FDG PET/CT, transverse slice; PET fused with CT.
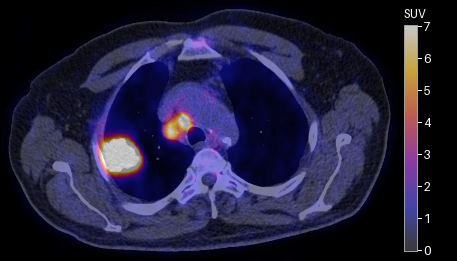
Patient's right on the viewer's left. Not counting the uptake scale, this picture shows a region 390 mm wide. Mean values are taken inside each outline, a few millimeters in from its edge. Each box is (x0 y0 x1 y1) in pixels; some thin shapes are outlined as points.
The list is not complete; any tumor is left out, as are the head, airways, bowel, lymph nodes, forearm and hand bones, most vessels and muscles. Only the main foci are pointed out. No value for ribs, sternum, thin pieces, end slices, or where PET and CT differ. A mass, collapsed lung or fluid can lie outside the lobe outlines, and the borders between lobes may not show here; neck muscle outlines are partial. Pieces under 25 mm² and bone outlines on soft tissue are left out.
Chest.
The left lower lobe is at (247 178 282 185). Left upper lobe, (224 63 306 179), SUVmean 0.5. Right upper lobe (106 63 193 200): SUVmean 0.6. The aorta is at (180 87 237 139), SUVmean 1.4. Left deep back muscles, (218 194 248 214), SUVmean 0.7. Right deep back muscles (175 195 208 220): SUVmean 0.7. The left scapula is at outline 344,133 350,136 350,140 340,148 339,168 323,196 323,202 329,207 311,212 302,218 300,214 318,200 337,167 336,139. Right scapula: outline 57,161 68,165 75,189 110,223 118,226 118,230 106,229 106,220 80,199 71,187 69,176 53,168 53,164. Sternum: (179 37 217 59). Vertebrae (parts of two levels), (192 149 225 170) and outline 197,172 203,172 200,175 200,182 205,186 206,190 195,193 185,202 180,202 178,200 180,195 190,186 193,186 197,180 and (214 175 242 196) and (210 192 216 217), SUVmean 1.5. Right ribs: (124 53 153 82) and (93 144 108 180) and outline 189,169 193,174 192,181 177,197 170,197 159,210 143,214 124,207 127,204 151,204 162,200 180,185. Left ribs at (255 54 291 86) and (309 124 316 151) and outline 227,164 236,176 260,188 276,188 303,172 303,176 291,190 272,196 239,187 225,176.
There is a focus of increased uptake in the right lung field, in or next to the right upper lobe (peak above SUV 7, the top of the scale), at (97 133 143 177). Focal uptake in the chest, right of the midline, next to the right upper lobe and the aorta, at (163 112 193 142): peak above SUV 7, the top of the scale.